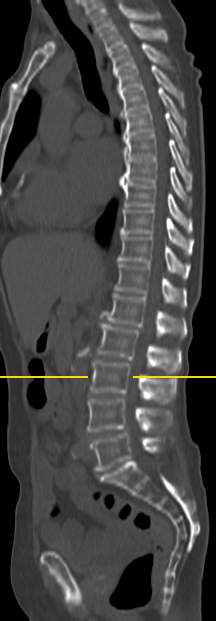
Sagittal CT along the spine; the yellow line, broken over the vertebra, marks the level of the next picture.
The slice is at L3.
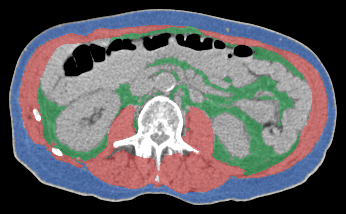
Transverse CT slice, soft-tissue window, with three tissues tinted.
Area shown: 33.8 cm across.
Cross-sectional areas at the third lumbar vertebra:
Red: skeletal muscle, 115 cm²
Green: visceral fat, 63 cm²
Blue: subcutaneous fat, 98 cm²